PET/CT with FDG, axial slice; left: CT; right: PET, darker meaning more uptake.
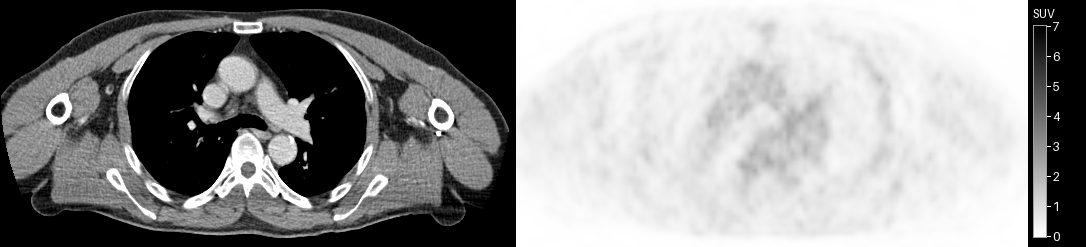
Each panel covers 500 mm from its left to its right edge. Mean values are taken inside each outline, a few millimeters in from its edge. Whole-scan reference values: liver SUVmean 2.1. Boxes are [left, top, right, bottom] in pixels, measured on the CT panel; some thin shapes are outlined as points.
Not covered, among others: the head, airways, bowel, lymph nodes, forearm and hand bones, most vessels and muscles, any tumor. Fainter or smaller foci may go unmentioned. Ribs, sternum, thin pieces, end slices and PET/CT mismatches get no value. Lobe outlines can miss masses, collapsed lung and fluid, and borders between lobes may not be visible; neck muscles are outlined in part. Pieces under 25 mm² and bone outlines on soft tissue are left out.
Chest.
| Structure | Location | Uptake |
|---|---|---|
| lower lobe of the left lung | [278, 140, 356, 196] | mean SUV 0.6, well below the liver |
| lower lobe of the right lung | [169, 134, 236, 194] | mean SUV 0.5, well below the liver |
| upper lobe of the left lung | [251, 32, 365, 160] | mean SUV 0.5, well below the liver |
| upper lobe of the right lung | [129, 32, 237, 188] | mean SUV 0.5, well below the liver |
| aorta | [218, 55, 256, 91] and [268, 134, 296, 165] | mean SUV 1.5, below the liver |
| pulmonary artery | [257, 80, 308, 136] | mean SUV 1.6, below the liver |
| left paraspinal muscles | [251, 186, 282, 214] | mean SUV 0.6 |
| right paraspinal muscles | [212, 186, 242, 216] | mean SUV 0.8 |
| left humerus | [428, 98, 453, 131] | mean SUV 0.6 |
| right humerus | [46, 92, 71, 123] | mean SUV 0.5 |
| left scapula | outline 379,173 383,174 386,177 387,179 386,183 375,194 366,195 357,206 345,217 336,219 334,217 335,215 344,214 356,206 373,178 | mean SUV 0.9 |
| right scapula | outline 110,168 117,169 129,194 140,206 152,212 154,217 146,214 123,190 112,184 107,177 107,171 | - |
| sternum | [233, 22, 262, 33] | - |
| vertebrae (parts of two levels) | outline 240,137 241,151 254,152 257,150 255,140 259,143 262,149 260,170 273,182 277,191 274,196 257,181 237,182 223,196 218,194 229,175 234,173 232,145 and [241, 185, 251, 194] | mean SUV 1.3 |
| right ribs | [123, 52, 146, 97] and [126, 148, 140, 173] and outline 228,158 232,169 211,198 193,207 184,205 189,198 201,194 216,181 and [147, 185, 170, 201] | - |
| left ribs | outline 340,48 350,55 367,80 371,91 371,100 366,96 360,78 and [357, 148, 371, 174] and outline 266,157 280,179 310,205 303,207 282,195 263,167 and [329, 185, 350, 201] | - |